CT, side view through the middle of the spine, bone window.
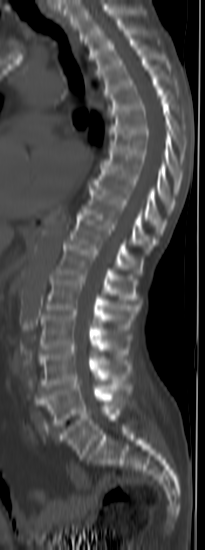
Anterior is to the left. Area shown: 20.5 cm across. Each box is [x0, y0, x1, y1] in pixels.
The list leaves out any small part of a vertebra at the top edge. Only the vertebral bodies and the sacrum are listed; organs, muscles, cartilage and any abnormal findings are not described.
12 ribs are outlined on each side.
Numbering runs down from C1 and counts 12 vertebrae as thoracic, with or without ribs. That leaves six lumbar vertebrae above the sacrum. Such a spine can be numbered in other ways too.
T1 at [66, 3, 85, 21]. T2: [78, 19, 95, 36]. T3 at [88, 34, 108, 51]. T4 at [96, 49, 118, 69]. T5 at [102, 65, 129, 89]. T6 at [111, 85, 140, 109]. The T7 vertebra is at [115, 110, 145, 129]. T8 at [111, 130, 147, 154]. T9: [107, 155, 143, 174]. T10: [96, 173, 134, 199]. T11 at [83, 195, 122, 224]. T12: [73, 219, 108, 251]. L1: [57, 245, 92, 279]. L2: [48, 280, 81, 309]. The L3 vertebra is at [41, 315, 75, 346]. L4: [41, 353, 75, 384]. L5: [43, 388, 85, 424]. The L6 vertebra is at [63, 419, 97, 455]. Sacrum and coccyx: [86, 425, 179, 529].